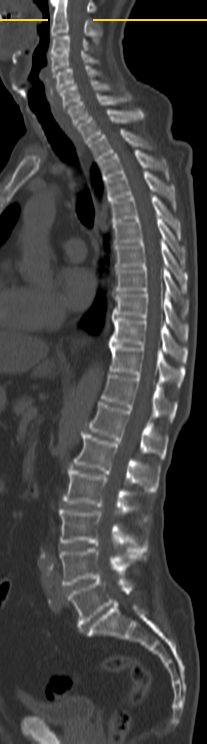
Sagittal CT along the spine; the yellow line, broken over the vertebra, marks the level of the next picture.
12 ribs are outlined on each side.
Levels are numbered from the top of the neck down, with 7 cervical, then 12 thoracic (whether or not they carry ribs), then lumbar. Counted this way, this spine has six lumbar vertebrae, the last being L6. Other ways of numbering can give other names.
The line runs through the body of C2.
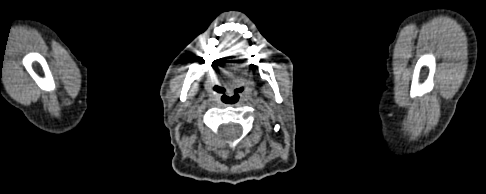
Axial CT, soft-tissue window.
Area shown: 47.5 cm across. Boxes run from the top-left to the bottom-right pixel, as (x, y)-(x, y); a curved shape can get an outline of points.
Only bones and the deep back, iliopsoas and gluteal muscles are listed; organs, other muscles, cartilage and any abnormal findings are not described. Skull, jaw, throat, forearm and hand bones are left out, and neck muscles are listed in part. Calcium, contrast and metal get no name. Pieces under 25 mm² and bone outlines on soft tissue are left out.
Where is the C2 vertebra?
At (204, 107)-(253, 135) and (231, 139)-(239, 146).
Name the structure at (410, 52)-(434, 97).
Left humerus.
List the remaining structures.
Right humerus: (23, 52)-(54, 91)